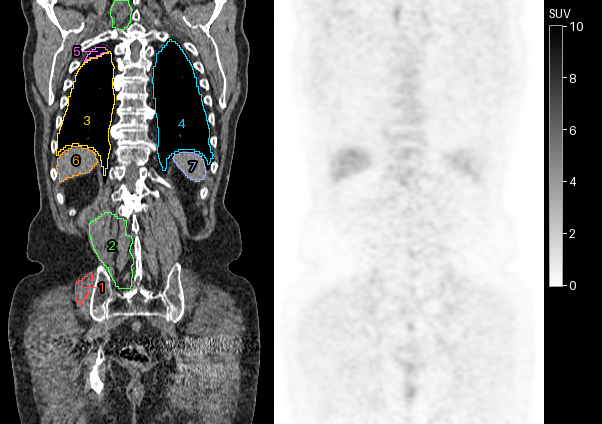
[18F]FDG PET/CT, coronal view; CT on the left, PET in inverted gray scale on the right.
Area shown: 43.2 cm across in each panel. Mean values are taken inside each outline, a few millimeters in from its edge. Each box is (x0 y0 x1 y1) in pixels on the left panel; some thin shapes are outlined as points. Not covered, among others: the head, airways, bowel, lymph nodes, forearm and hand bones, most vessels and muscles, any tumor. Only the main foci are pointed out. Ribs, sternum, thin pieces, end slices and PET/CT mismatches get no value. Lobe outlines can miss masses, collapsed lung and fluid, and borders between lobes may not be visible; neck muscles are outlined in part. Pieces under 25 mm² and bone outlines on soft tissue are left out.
The plane lies in the back part of the trunk.
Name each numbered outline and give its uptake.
1: right gluteus medius, SUVmean about 0.9
2: right deep back muscles, SUVmean about 0.9
3: right lower lobe, SUVmean about 0.7
4: left lower lobe, SUVmean about 0.6
5: right upper lobe
6: liver, SUVmean about 2.5
7: spleen, SUVmean about 2.0
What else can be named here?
Left deep back muscles: (140 195 178 288) and (140 0 161 27); SUVmean about 0.9
Left gluteus maximus: (169 283 242 423); SUVmean about 0.7
Right gluteus maximus: (26 285 81 423); SUVmean about 0.7
Left gluteus medius: (183 270 199 301); SUVmean about 0.9
Left ilium: (162 263 183 322); SUVmean about 1.2
Right ilium: (89 266 111 320); SUVmean about 1.3
Right ischium: (89 349 102 393); SUVmean about 0.7
Sacrum: (106 287 168 318); SUVmean about 0.9
Left scapula: outline 214,0 226,0 208,30 216,45 220,67 225,79 223,108 219,104 219,98 222,95 224,79 217,63 216,51 211,38 207,37 199,25 192,29 183,20 184,17 191,26 198,24 199,19 200,24 207,23 213,14; SUVmean about 0.8
Right scapula: outline 37,0 55,0 52,8 53,14 62,30 72,30 73,28 75,30 82,24 78,33 70,31 67,34 61,50 55,56 50,81 50,89 53,96 50,104 49,79 54,54 62,42 62,36 60,30 51,22 45,9 39,5; SUVmean about 1.0
Vertebrae (parts of 17 levels): (134 0 138 5) and (132 9 138 20) and (127 23 144 35) and (113 30 155 44) and (136 43 147 65) and (123 45 131 63) and (119 64 147 80) and (119 81 147 95) and (117 96 147 110) and (115 113 149 127) and (117 128 150 143) and (117 146 149 164) and (115 165 124 179) and (139 167 146 179) and outline 138,180 143,180 149,192 140,197 140,209 136,211 133,207 127,217 123,199 113,200 111,195 123,184 130,195 136,195 137,197 139,194 and (151 189 157 196) and (119 204 124 215) and (143 204 147 211) and (132 216 137 232) and (134 236 139 254) and (136 255 140 271) and (134 272 140 284); SUVmean about 1.6
Right ribs: outline 109,30 113,36 112,38 94,42 77,53 78,47 84,41 97,38 100,34 108,32 and (115 43 122 53) and (118 58 122 68) and (68 62 78 72) and (63 81 70 91) and (60 98 67 108) and (56 116 60 127) and (51 141 55 151) and (51 169 55 179) and (110 171 113 177) and (57 193 62 202) and (70 210 74 213)
Left ribs: (156 32 168 40) and (184 43 196 55) and (146 45 152 55) and (194 62 202 72) and (147 62 150 68) and (199 79 208 89) and (203 96 210 106) and (209 114 213 125) and (210 137 215 147) and (211 161 216 172) and (148 173 169 187) and (200 188 206 198)